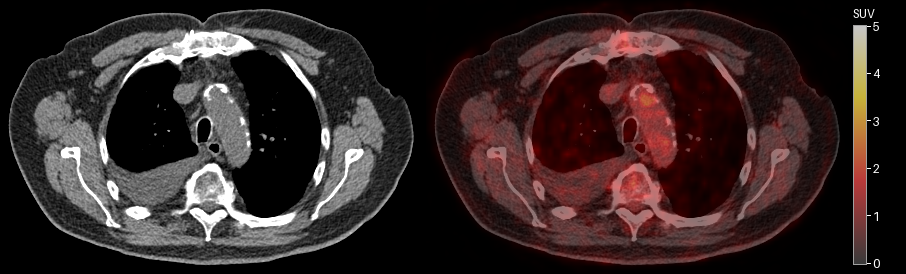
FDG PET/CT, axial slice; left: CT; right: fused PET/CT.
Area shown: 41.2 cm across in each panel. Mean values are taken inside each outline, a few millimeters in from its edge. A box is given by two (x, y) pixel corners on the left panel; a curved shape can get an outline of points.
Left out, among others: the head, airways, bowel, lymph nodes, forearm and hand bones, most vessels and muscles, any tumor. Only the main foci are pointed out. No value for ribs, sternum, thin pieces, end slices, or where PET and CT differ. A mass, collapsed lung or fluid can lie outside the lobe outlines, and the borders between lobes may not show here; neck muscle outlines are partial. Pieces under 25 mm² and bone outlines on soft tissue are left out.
Chest.
The left lower lobe is at (233, 168)-(304, 216), SUVmean 0.4. Left upper lobe (233, 51)-(320, 184): SUVmean 0.4. Right upper lobe (107, 65)-(196, 168): SUVmean 0.5. The aorta is at (205, 85)-(249, 165), SUVmean 1.5. Left deep back muscles, (215, 220)-(246, 241), SUVmean 0.6. Right deep back muscles, (168, 219)-(201, 239), SUVmean 0.5. Left scapula at outline (349, 149) (360, 149) (362, 154) (348, 165) (346, 176) (340, 186) (319, 207) (316, 216) (312, 218) (318, 204) (342, 179) (345, 171) (345, 153). Right scapula: outline (66, 147) (79, 148) (79, 169) (82, 178) (118, 226) (106, 223) (103, 209) (79, 178) (76, 160) (62, 156) (61, 151). Sternum at (196, 32)-(235, 56). Vertebra (188, 165)-(230, 204) and outline (194, 208) (201, 210) (206, 216) (221, 214) (223, 211) (225, 216) (216, 221) (206, 235) (203, 225) (190, 213): SUVmean 1.4. Right ribs: (122, 49)-(160, 82) and (101, 139)-(106, 162) and (108, 182)-(117, 199) and (127, 206)-(151, 218). The left ribs are at (247, 42)-(252, 47) and (282, 53)-(315, 98) and (322, 128)-(329, 148) and (315, 162)-(323, 184) and outline (230, 205) (236, 212) (264, 219) (287, 214) (294, 216) (283, 224) (252, 226) (229, 213).